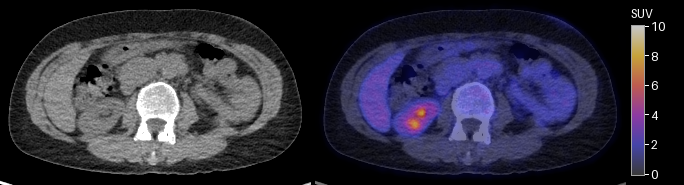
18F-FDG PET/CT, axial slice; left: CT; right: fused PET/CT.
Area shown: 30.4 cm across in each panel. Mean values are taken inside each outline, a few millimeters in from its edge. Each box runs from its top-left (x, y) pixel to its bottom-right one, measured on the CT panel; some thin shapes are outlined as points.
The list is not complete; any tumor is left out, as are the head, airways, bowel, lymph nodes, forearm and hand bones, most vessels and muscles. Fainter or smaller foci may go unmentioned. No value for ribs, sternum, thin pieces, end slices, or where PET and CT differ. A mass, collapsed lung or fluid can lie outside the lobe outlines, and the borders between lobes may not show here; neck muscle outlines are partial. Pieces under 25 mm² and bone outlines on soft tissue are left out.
Abdominal level.
The right kidney is at (78, 100) to (122, 133), SUVmean about 4.4. The liver is at (44, 50) to (90, 131), SUVmean about 2.6. Stomach at (108, 50) to (122, 59). Aorta: (161, 58) to (179, 77). The left deep back muscles are at (161, 137) to (219, 163), SUVmean about 0.8. The right deep back muscles are at (92, 137) to (149, 162), SUVmean about 0.8. The left psoas is at (181, 94) to (196, 125), SUVmean about 0.9. The right psoas is at (122, 98) to (134, 126), SUVmean about 1.0. Vertebrae (parts of two levels) (134, 82) to (178, 143) and (141, 131) to (150, 139) and (159, 132) to (167, 140): SUVmean about 2.1.
On PET there is increased uptake at (90, 106) to (111, 130), in or next to the right kidney (peak SUV 7.8 in this picture).